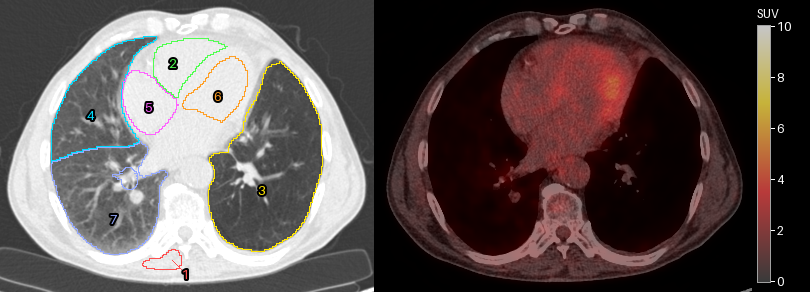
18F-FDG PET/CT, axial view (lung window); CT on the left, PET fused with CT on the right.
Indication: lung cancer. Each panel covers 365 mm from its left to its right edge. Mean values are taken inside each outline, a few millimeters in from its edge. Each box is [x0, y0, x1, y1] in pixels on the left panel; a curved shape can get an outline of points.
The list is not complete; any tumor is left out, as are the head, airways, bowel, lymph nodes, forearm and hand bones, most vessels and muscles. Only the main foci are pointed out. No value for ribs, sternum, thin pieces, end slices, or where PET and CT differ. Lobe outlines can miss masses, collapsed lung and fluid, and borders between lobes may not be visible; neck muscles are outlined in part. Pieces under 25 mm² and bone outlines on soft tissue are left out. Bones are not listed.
Chest.
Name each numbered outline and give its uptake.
1: right deep back muscles, SUVmean 0.8
2: right ventricle, SUVmean 2.1
3: left lower lobe, SUVmean 0.4
4: right middle lobe, SUVmean 0.5
5: right atrium, SUVmean 1.8
6: left ventricle, SUVmean 2.8
7: right lower lobe, SUVmean 0.7
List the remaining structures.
Left upper lobe: [268, 60, 278, 65]
Myocardium: outline 226,47 242,50 252,60 258,77 247,111 230,125 222,123 239,106 248,86 248,70 235,55 219,60 204,80 185,95 181,105 179,103 180,90 197,67 208,56; SUVmean 2.4
Left atrium: [156, 110, 221, 159]; SUVmean 1.8
Aorta: [180, 158, 212, 188]; SUVmean 1.7
Left deep back muscles: [191, 249, 228, 273]; SUVmean 0.9